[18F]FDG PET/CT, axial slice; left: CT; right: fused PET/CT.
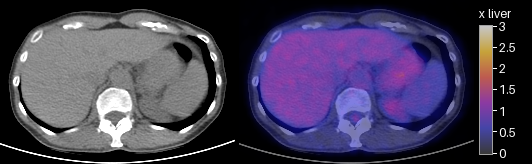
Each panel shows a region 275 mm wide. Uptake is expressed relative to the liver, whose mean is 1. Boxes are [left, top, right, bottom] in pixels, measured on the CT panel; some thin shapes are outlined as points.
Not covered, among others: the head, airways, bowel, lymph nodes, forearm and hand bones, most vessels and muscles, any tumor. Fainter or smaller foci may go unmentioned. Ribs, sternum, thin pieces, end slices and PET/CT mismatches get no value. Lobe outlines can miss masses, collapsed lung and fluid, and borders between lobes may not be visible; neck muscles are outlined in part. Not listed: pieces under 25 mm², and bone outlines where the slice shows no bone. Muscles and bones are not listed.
Lower chest and upper abdomen.
On this slice:
Left kidney: [146, 102, 155, 116]
Liver: [21, 28, 168, 127]; mean uptake on this slice 1.0 times the whole liver's mean
Lower lobe of the left lung: outline 196,38 204,42 212,60 216,85 213,98 202,116 189,125 181,128 164,126 190,119 199,112 208,98 210,77 203,49
Spleen: [159, 59, 208, 117]; about 0.7 x liver
Stomach with its contents: [141, 50, 181, 91]; about 1.1 x liver
Aorta: [110, 69, 130, 86]; about 0.7 x liver
IVC: [92, 73, 104, 86]